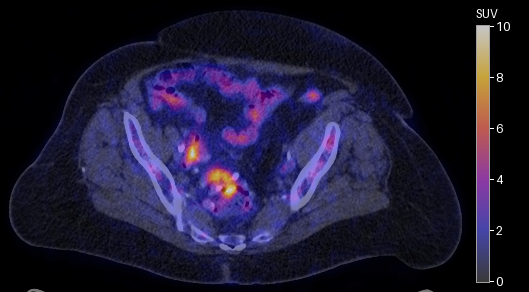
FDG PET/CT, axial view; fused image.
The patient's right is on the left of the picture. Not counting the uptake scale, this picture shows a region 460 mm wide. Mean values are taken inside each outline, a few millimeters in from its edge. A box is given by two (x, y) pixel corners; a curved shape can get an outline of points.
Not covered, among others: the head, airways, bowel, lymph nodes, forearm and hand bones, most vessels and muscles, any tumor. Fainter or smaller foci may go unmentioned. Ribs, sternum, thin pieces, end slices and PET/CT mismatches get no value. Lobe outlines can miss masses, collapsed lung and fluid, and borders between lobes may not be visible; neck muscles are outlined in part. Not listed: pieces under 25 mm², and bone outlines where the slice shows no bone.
The slice passes through the pelvis.
Anatomy and uptake:
Left iliac artery: (287, 146)-(292, 157)
Right iliac artery: (178, 143)-(183, 151)
Left external iliac vein: (282, 158)-(294, 173)
Right iliac vein: (173, 151)-(183, 162)
Left gluteus maximus: outline (364, 191) (377, 191) (385, 198) (385, 205) (378, 210) (327, 223) (295, 242) (276, 245) (276, 237) (285, 234) (307, 215) (333, 201); SUVmean 0.7
Right gluteus maximus: outline (95, 187) (120, 192) (149, 207) (186, 232) (194, 240) (195, 247) (191, 250) (178, 247) (143, 226) (99, 210) (90, 197); SUVmean 0.8
Left gluteus medius: (315, 124)-(383, 203); SUVmean 0.8
Right gluteus medius: (82, 117)-(158, 205); SUVmean 0.9
Left gluteus minimus: outline (347, 123) (357, 126) (348, 162) (334, 176) (323, 180) (338, 156) (341, 132); SUVmean 0.9
Right gluteus minimus: outline (113, 115) (120, 118) (126, 142) (144, 174) (124, 159) (112, 139) (110, 118); SUVmean 1.1
Left iliopsoas: (292, 104)-(338, 162); SUVmean 1.2
Right iliopsoas: (127, 103)-(177, 160); SUVmean 1.1
Left ilium: outline (329, 123) (338, 126) (334, 160) (317, 181) (309, 199) (297, 210) (292, 210) (290, 195) (293, 184) (318, 151); SUVmean 2.6
Right ilium: outline (124, 112) (137, 120) (144, 142) (171, 174) (181, 198) (180, 225) (159, 197) (149, 172) (130, 148); SUVmean 2.3
Sacrum: (218, 235)-(245, 250) and (192, 224)-(212, 243) and (252, 232)-(272, 242); SUVmean 1.9
Further areas of uptake in the abdomen or pelvis: (207, 167)-(239, 199), (185, 135)-(200, 164), (161, 92)-(180, 105), (228, 134)-(247, 142), (250, 109)-(259, 121) and (309, 92)-(317, 99); highest among them: peak above SUV 10, the top of the scale.